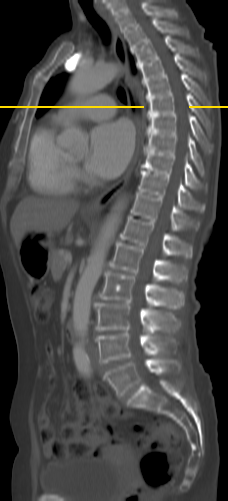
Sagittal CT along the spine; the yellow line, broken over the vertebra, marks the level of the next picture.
Level: T6.
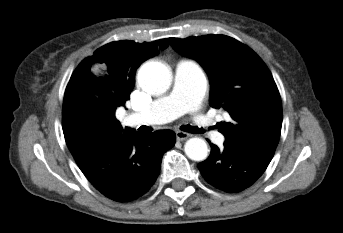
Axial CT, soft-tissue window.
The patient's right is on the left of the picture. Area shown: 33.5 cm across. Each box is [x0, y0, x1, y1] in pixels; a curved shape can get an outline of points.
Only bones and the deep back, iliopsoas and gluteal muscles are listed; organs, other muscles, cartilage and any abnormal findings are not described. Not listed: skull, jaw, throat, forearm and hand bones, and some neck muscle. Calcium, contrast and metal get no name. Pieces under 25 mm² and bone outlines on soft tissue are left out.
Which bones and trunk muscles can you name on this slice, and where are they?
Part of T5: [178, 207, 183, 214]. T6 vertebra: [163, 152, 192, 181] and [164, 187, 194, 203]. Left 3rd rib: [215, 27, 240, 40]. Left 4th rib at [272, 72, 285, 100]. Left 5th rib: [281, 118, 288, 140]. Left 6th rib: [264, 155, 279, 180]. The left 7th rib is at [194, 181, 217, 196]. The right 3rd rib is at [107, 36, 117, 40]. The right 4th rib is at [60, 69, 71, 98]. Right 5th rib at [55, 121, 65, 149]. The right 6th rib is at [70, 162, 91, 192]. The right 7th rib is at [150, 179, 162, 198]. Sternum: [149, 27, 182, 39]. Left scapula: [265, 146, 310, 190]. The right scapula is at [34, 144, 78, 189]. Left deep back muscles at [186, 195, 214, 211]. The right deep back muscles are at [147, 198, 176, 214].